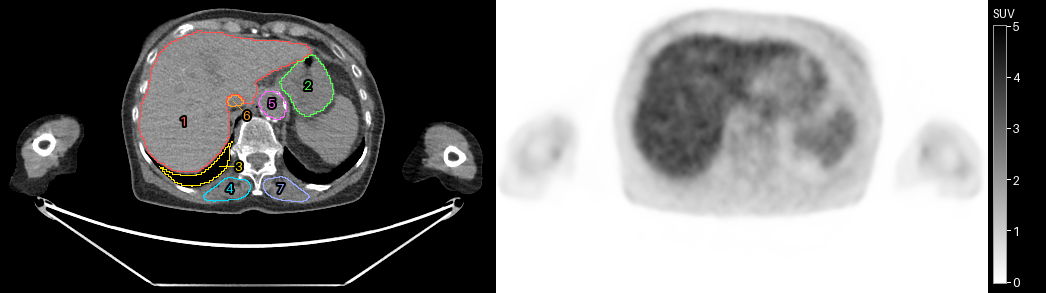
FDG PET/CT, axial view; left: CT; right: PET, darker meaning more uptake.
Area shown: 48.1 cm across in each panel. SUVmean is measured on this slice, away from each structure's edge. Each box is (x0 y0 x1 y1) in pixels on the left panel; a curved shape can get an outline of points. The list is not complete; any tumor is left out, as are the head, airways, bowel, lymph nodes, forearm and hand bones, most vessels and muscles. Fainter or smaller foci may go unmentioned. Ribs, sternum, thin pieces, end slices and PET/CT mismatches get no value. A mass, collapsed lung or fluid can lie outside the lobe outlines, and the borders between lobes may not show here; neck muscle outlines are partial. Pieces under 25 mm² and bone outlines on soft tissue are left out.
Level of the lung bases and upper abdomen.
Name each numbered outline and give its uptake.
1: liver, SUVmean 3.3
2: stomach, SUVmean 2.5, below the liver
3: right lower lobe
4: right deep back muscles, SUVmean 1.1
5: aorta, SUVmean 2.7, below the liver
6: inferior vena cava
7: left deep back muscles, SUVmean 1.1
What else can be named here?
Left lower lobe: outline 362,143 363,151 357,162 340,176 324,183 297,177 284,159 286,147 308,171 329,174
Spleen: (296 97 358 162); SUVmean 2.5, below the liver
Left humerus: (444 146 464 166); SUVmean 0.6
Right humerus: (33 133 55 155); SUVmean 0.6
Vertebrae (parts of two levels): (234 118 280 172) and outline 264,167 273,170 273,173 261,177 258,187 260,194 254,194 255,183 253,179 241,172 246,169 257,172; SUVmean 1.9
Right ribs: (173 26 187 36) and (147 51 155 63) and (141 83 146 92) and (133 108 137 120) and (140 145 150 163) and (177 186 194 192)
Left ribs: (333 46 344 58) and (353 66 360 77) and (360 90 365 99) and (366 113 370 125) and (357 149 366 166) and (307 184 329 190)